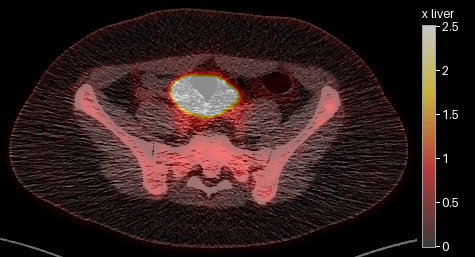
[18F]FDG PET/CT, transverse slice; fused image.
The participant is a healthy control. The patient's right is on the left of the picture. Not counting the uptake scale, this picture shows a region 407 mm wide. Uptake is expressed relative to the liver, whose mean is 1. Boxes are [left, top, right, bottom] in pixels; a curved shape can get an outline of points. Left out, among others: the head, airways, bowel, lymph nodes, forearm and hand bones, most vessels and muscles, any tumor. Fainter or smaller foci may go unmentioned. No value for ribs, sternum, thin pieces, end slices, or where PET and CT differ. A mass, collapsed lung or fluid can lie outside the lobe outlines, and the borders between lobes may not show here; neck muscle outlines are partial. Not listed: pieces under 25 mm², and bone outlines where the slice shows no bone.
The slice passes through the pelvis.
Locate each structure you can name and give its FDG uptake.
Outlined structures:
Left iliac artery: [234, 106, 243, 113]
Right iliac artery: [173, 108, 181, 116]
Left iliac vein: [236, 122, 244, 136]
Right iliac vein: [176, 117, 187, 130]
Left paraspinal muscles: [214, 188, 247, 207]; about 0.2 x liver
Right paraspinal muscles: [171, 183, 203, 204]; about 0.2 x liver
Left gluteus maximus: [282, 177, 310, 196]; about 0.1 x liver
Right gluteus maximus: [102, 162, 141, 193]; about 0.2 x liver
Left gluteus medius: [284, 114, 341, 179]; about 0.2 x liver
Right gluteus medius: outline 80,116 89,117 123,143 135,157 138,173 131,175 108,158 80,127; about 0.2 x liver
Left iliopsoas muscle: [239, 93, 320, 144]; about 0.2 x liver
Right iliopsoas muscle: [100, 99, 175, 138]; about 0.2 x liver
Left iliac bone: outline 327,85 337,93 340,107 290,154 281,168 272,198 259,204 253,196 254,174 265,169 276,146 289,142 310,122 321,102 322,88; about 0.6 x liver
Right iliac bone: outline 85,83 92,88 101,109 122,130 137,139 152,142 150,153 166,170 166,190 163,193 154,195 148,192 141,165 130,148 101,122 76,109 77,90; about 0.6 x liver
Sacrum: [153, 136, 270, 181] and [188, 176, 232, 196]; about 0.7 x liver
There is increased uptake at [171, 76, 237, 115] (peak above the display maximum of 2.5 x liver).